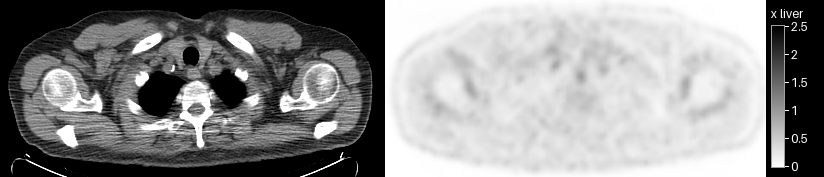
[18F]FDG PET/CT, axial view; CT on the left, PET in inverted gray scale on the right.
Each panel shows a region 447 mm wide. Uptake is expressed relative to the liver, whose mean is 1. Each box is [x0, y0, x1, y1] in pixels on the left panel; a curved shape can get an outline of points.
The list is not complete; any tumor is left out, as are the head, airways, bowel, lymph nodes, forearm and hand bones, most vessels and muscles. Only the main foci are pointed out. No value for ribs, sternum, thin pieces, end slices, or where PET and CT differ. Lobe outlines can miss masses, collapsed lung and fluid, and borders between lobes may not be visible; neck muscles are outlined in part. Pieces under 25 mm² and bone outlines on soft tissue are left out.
The slice passes through the thoracic inlet.
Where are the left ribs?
At [235, 69, 246, 81] and [244, 94, 258, 106].
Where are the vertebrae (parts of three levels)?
At [186, 81, 205, 89] and outline 187,89 198,94 206,93 209,100 208,109 211,113 201,124 201,146 197,144 194,125 182,118 181,114 198,118 206,108 199,102 194,102 183,109 182,100 and [169, 121, 181, 129].
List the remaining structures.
Right ribs: [136, 72, 148, 86] and [129, 101, 140, 113] and [144, 120, 169, 129]
Upper lobe of the left lung: [216, 74, 242, 105]
Right lobe of the thyroid: [169, 40, 187, 63]
Left paraspinal muscles: [203, 118, 226, 142]; about 0.3 x liver
Left lobe of the thyroid: [197, 38, 211, 63]
Right paraspinal muscles: [168, 122, 194, 145]; about 0.4 x liver
Left humerus: [303, 63, 339, 105]; about 0.2 x liver
Upper lobe of the right lung: [141, 74, 182, 114]; about 0.3 x liver
Right scapula: [60, 93, 101, 111] and [57, 125, 76, 146]; about 0.3 x liver
Left scapula: [280, 92, 316, 111] and [314, 121, 336, 137]; about 0.3 x liver
Right clavicle: [133, 34, 160, 53]
Left clavicle: [229, 33, 252, 53]
Right humerus: [43, 69, 78, 107]; about 0.2 x liver